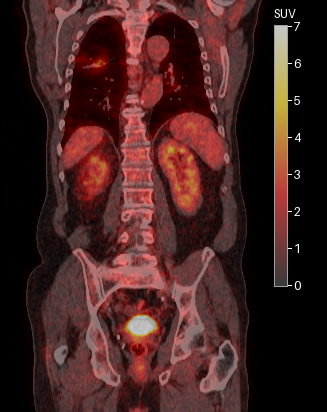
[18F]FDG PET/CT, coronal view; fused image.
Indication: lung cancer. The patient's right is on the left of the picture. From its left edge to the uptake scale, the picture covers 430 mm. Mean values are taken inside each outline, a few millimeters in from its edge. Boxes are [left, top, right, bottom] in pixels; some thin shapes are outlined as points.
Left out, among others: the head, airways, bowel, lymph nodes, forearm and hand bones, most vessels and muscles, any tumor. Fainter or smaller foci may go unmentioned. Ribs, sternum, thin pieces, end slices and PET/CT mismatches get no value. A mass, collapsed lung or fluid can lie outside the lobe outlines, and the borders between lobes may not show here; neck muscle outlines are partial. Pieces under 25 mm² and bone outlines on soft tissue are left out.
The plane lies in the back part of the trunk.
Urinary bladder, [129, 320, 151, 330], peak above SUV 7, the top of the scale. The left kidney is at [158, 139, 202, 214], SUVmean 2.8. Right kidney at [89, 155, 106, 183]. Liver [64, 127, 102, 168]: SUVmean 2.3. Left lower lobe [150, 60, 216, 136]: SUVmean 0.9. The right lower lobe is at [62, 56, 126, 145], SUVmean 0.8. Left upper lobe, [148, 13, 201, 70], SUVmean 0.6. Right upper lobe, [75, 17, 123, 68], SUVmean 0.7. The spleen is at [169, 112, 222, 169], SUVmean 2.2. The aorta is at [146, 36, 168, 63] and [142, 77, 162, 108], SUVmean 1.9. Right gluteus maximus, [44, 307, 58, 345] and [57, 390, 71, 411] and [50, 365, 55, 377], SUVmean 0.6. The left gluteus medius is at [203, 257, 236, 336], SUVmean 0.6. Right gluteus medius [46, 255, 83, 325]: SUVmean 0.5. The left gluteus minimus is at [195, 288, 216, 336], SUVmean 0.7. The left psoas is at [154, 174, 173, 250], SUVmean 0.8. Left iliopsoas, [176, 257, 197, 282], SUVmean 0.9. The right psoas is at [105, 170, 120, 227], SUVmean 0.7. Left ilium and acetabulum, outline 204,247 209,247 213,254 194,288 194,308 203,329 189,339 191,353 185,359 171,364 174,333 178,327 179,319 178,305 174,301 174,292 176,291 174,287 176,283 178,285 189,285 192,282 201,267 200,258, SUVmean 1.1. Left inferior pubic (ischiopubic) ramus and ischium, [159, 369, 170, 385], SUVmean 1.1. The right hip bone is at outline 78,247 95,266 95,276 98,279 100,295 103,300 95,309 95,317 105,337 108,360 112,370 118,375 118,383 116,385 109,385 94,374 91,362 92,352 87,344 87,330 91,323 91,315 87,306 84,270 79,258 73,252, SUVmean 1.2. The sacrum is at [96, 264, 171, 299], SUVmean 1.6. The left femur is at [199, 339, 237, 392] and [185, 331, 206, 351], SUVmean 0.6. Right femur, [54, 346, 65, 364], SUVmean 0.3. Left humerus [212, 0, 233, 6]: SUVmean 0.5. Left scapula, [218, 45, 228, 96] and [207, 0, 223, 16], SUVmean 1.2. The right scapula is at outline 76,0 80,0 80,6 61,22 58,32 56,68 59,81 55,66 56,34 59,22 55,9 57,6 61,6 67,11 75,5, SUVmean 1.0. The vertebrae (parts of 16 levels) are at [108, 0, 128, 8] and [136, 0, 150, 10] and [123, 7, 147, 25] and [127, 26, 145, 36] and [127, 37, 142, 50] and [127, 51, 140, 61] and [126, 62, 137, 65] and [127, 96, 136, 98] and [126, 99, 140, 111] and [123, 114, 144, 128] and [121, 129, 148, 145] and [121, 148, 150, 164] and [122, 167, 152, 184] and [123, 187, 153, 207] and [120, 208, 151, 227] and [117, 232, 126, 241] and [143, 232, 152, 242] and [138, 245, 145, 248] and [112, 253, 156, 269], SUVmean 1.9. Right ribs: outline 110,9 117,9 120,11 120,14 103,14 102,16 98,16 88,23 88,19 91,15 95,15 101,11 109,11 and [122, 21, 124, 29] and [77, 30, 81, 38] and [72, 43, 77, 50] and [68, 54, 73, 63] and [66, 69, 70, 76] and [65, 84, 70, 91] and [65, 99, 67, 109] and [59, 120, 64, 130] and [58, 144, 61, 154] and [60, 170, 63, 179]. The left ribs are at [158, 0, 174, 10] and [149, 9, 152, 16] and [188, 21, 196, 27] and [199, 37, 202, 46] and [201, 52, 206, 59] and [203, 64, 208, 70] and [205, 77, 209, 85] and [206, 90, 211, 96] and [210, 103, 216, 113] and [218, 125, 222, 136] and [224, 152, 227, 162] and [223, 185, 225, 190].
On PET there is increased uptake at [168, 146, 173, 153], [180, 150, 183, 151] and [188, 157, 190, 160], in or next to the left kidney (brightest of these: peak SUV 4.7 in this picture).